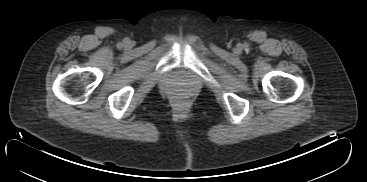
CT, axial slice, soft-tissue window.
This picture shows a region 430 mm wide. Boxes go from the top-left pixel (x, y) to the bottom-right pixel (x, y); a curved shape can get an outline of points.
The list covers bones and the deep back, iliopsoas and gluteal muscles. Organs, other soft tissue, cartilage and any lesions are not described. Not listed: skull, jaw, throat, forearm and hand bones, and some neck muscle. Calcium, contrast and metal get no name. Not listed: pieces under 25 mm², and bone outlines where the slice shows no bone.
Pelvis.
On this slice:
Left pubic bone: outline (186, 44) (191, 47) (217, 86) (213, 86) (184, 65) (182, 52)
Left ischium: (222, 92) to (248, 123)
Right ischium: (108, 87) to (133, 118)
Right pubic bone: (156, 43) to (180, 73)
Left femur: (262, 71) to (304, 103)
Right femur: (53, 66) to (103, 104)
Left gluteus maximus: (210, 105) to (310, 144)
Right gluteus maximus: (49, 104) to (157, 141)
Left iliopsoas: (255, 59) to (269, 72)
Right iliopsoas: (91, 47) to (112, 65)